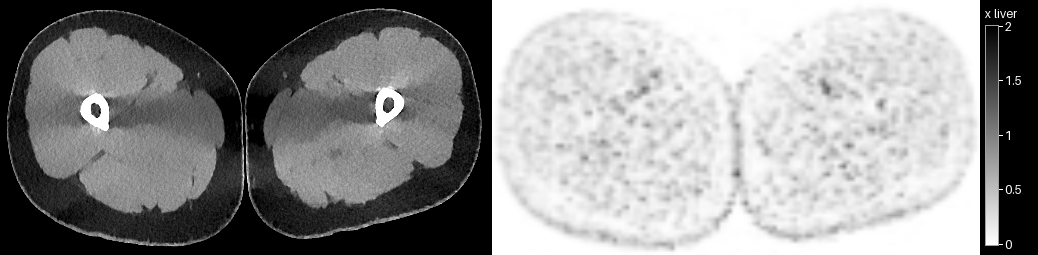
[18F]FDG PET/CT, transverse slice; left: CT; right: PET, darker meaning more uptake.
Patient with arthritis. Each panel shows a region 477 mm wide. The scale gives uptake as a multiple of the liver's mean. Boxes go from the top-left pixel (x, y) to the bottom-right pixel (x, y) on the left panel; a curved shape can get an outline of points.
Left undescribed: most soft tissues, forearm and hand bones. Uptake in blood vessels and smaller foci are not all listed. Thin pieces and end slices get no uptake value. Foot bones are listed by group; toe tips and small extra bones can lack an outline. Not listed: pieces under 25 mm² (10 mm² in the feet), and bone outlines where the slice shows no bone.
Thighs.
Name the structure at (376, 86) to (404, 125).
Left femur, mean uptake 0.3 times the liver's.
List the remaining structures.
Right femur: (79, 92) to (109, 129); mean uptake 0.2 times the liver's